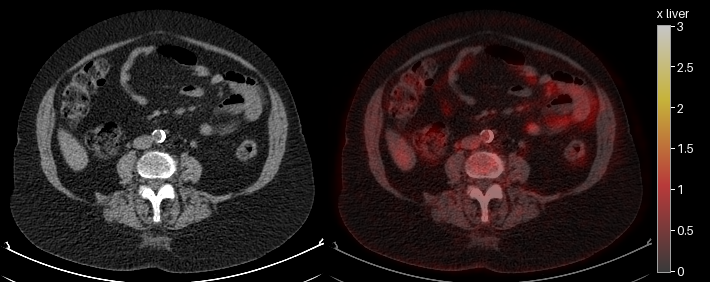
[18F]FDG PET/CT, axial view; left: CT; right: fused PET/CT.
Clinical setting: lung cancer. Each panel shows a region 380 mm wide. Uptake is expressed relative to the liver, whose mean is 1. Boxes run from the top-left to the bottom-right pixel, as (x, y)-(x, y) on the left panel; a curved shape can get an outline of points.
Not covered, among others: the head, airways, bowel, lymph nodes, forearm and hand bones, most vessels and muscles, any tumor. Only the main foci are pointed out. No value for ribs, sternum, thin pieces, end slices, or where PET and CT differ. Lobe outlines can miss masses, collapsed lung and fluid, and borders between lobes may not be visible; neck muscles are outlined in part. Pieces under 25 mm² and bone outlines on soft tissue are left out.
The slice passes through the abdomen.
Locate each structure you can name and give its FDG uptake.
On this slice:
- Liver: (58, 130)-(87, 170)
- Aorta: (151, 130)-(164, 142)
- IVC: (133, 135)-(151, 148)
- Left paraspinal muscles: (162, 192)-(207, 227); about 0.3 x liver
- Right paraspinal muscles: (106, 196)-(150, 228); about 0.3 x liver
- Left psoas muscle: (181, 155)-(199, 181); about 0.3 x liver
- Right psoas muscle: (118, 153)-(135, 183); about 0.3 x liver
- Vertebrae (parts of two levels): (137, 152)-(172, 177) and (166, 185)-(174, 197) and outline (162, 188) (167, 190) (169, 197) (160, 200) (158, 220) (155, 221) (153, 205) (148, 198) (143, 197) (142, 193) (145, 189) (149, 189) (156, 196); about 0.7 x liver